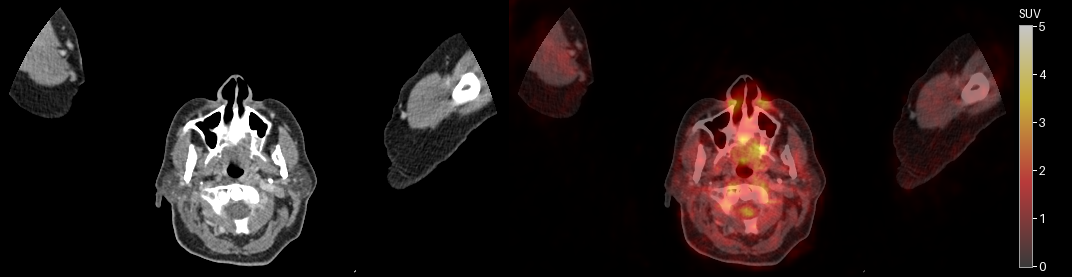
PET/CT with FDG, transverse slice; CT on the left, PET fused with CT on the right.
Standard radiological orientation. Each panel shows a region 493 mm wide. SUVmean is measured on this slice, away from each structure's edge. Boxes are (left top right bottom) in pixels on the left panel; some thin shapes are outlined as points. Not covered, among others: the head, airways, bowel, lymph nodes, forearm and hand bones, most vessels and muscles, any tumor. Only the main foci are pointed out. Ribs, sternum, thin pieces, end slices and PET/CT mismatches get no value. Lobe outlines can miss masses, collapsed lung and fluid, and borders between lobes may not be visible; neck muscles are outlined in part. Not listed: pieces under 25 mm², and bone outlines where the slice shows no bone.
Level of the upper cervical spine.
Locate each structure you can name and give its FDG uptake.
Left humerus, (453 72 480 101), SUVmean 0.8. Cervical vertebrae (parts of two levels), (201 185 237 207) and (241 187 258 201) and (232 189 243 200) and (235 219 246 234), SUVmean 2.2.